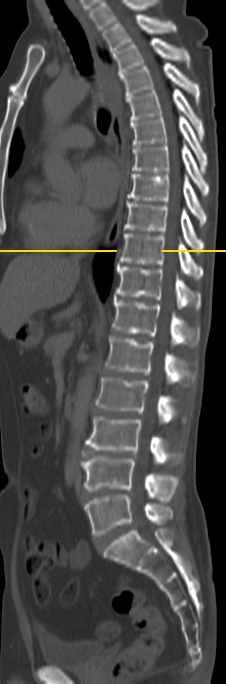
Sagittal CT along the spine; the yellow line, broken over the vertebra, marks the level of the next picture.
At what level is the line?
Level: T10.
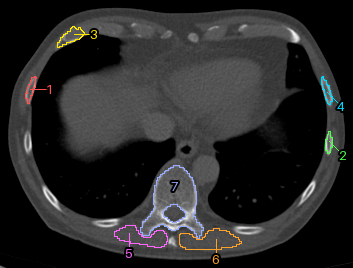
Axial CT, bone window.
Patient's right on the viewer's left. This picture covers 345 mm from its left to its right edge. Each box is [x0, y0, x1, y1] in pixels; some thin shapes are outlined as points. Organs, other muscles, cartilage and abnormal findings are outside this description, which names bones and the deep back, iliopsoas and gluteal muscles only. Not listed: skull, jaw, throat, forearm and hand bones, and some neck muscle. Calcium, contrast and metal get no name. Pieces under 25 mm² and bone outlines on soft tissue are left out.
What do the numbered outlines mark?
1: right 7th rib
2: left 8th rib
3: right 6th rib
4: left 7th rib
5: right deep back muscles
6: left deep back muscles
7: T10 vertebra
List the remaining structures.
Part of T9: [168, 237, 173, 244]
Left 6th rib: [285, 26, 298, 41]
Left 9th rib: [299, 179, 315, 204]
Left 10th rib: [234, 227, 264, 233]
Right 8th rib: [23, 130, 30, 152]
Right 9th rib: [42, 185, 59, 209]
Right 10th rib: [91, 219, 116, 226]